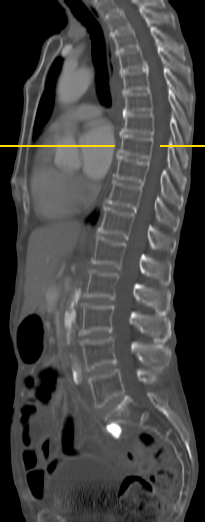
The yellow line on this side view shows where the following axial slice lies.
Level: T9.
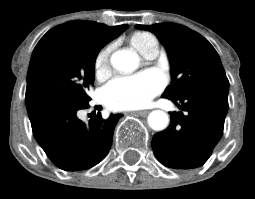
Transverse CT slice, soft-tissue window.
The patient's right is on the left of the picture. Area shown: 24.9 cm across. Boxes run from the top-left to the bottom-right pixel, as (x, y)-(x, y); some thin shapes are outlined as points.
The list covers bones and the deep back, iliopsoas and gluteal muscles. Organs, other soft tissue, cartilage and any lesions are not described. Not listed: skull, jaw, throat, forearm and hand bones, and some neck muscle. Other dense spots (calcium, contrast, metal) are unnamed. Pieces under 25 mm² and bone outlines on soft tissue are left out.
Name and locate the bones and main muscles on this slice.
The part of T8 is at (127, 171)-(135, 181). The T9 vertebra is at (102, 117)-(158, 176). The left 4th rib is at (208, 39)-(220, 53). Left 5th rib at (227, 73)-(234, 84). Left 6th rib at (228, 94)-(234, 107). Left 7th rib at (224, 117)-(229, 136). Left 8th rib: (199, 154)-(215, 173). The left 9th rib is at (148, 153)-(177, 177). Right 4th rib: (30, 30)-(47, 50). The right 5th rib is at (19, 82)-(26, 99). Right 6th rib: (25, 119)-(32, 139). Right 7th rib at (37, 146)-(46, 164). The right 8th rib is at (56, 170)-(69, 178). The right 9th rib is at (86, 152)-(114, 175). Sternum at (109, 12)-(145, 24). Left scapula at (219, 142)-(234, 159). Right scapula at (19, 145)-(36, 162). The left deep back muscles are at (136, 173)-(166, 186). Right deep back muscles at (98, 171)-(126, 186).